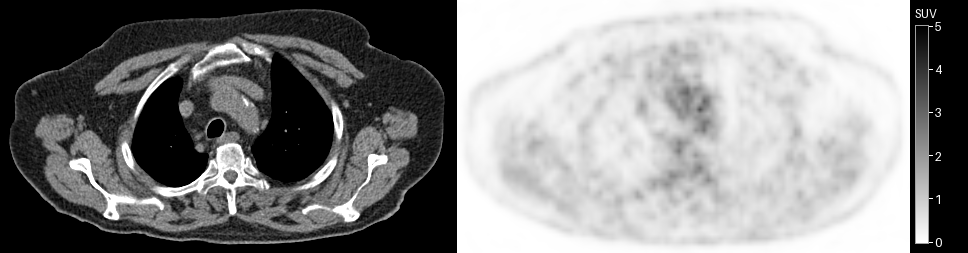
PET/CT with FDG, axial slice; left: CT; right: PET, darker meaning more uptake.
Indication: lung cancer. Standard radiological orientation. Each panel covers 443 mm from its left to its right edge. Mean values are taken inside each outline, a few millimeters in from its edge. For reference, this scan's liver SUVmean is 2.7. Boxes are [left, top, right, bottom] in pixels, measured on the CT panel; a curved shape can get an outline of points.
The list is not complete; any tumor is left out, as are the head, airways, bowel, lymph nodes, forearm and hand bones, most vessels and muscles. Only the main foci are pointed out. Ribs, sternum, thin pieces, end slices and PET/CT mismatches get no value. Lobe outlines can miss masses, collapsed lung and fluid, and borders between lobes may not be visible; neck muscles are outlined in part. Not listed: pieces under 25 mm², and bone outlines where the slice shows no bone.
Thoracic level.
Outlined structures:
- Left upper lobe: [251, 59, 332, 182]; SUVmean 0.5, well below the liver
- Right upper lobe: [133, 79, 206, 186]; SUVmean 0.5, well below the liver
- Aorta: [215, 87, 257, 131]; SUVmean 2.5, similar to the liver
- Left deep back muscles: [238, 189, 270, 211]; SUVmean 0.9
- Right deep back muscles: [193, 187, 226, 214]; SUVmean 1.0
- Left scapula: outline 371,154 383,155 386,161 372,169 368,181 358,191 352,203 358,214 356,218 345,220 324,208 309,209 319,205 332,209 346,203 366,181 368,157; SUVmean 1.0
- Right scapula: outline 82,158 89,161 94,181 109,194 129,194 137,200 155,198 159,205 120,204 118,218 105,216 108,202 103,193 83,171 70,166 71,161; SUVmean 0.9
- Sternum: [194, 43, 247, 73]
- Vertebrae (parts of two levels): [199, 144, 258, 192] and [227, 187, 235, 214]; SUVmean 1.6
- Right ribs: outline 171,66 174,67 174,71 150,92 134,118 142,96 148,87 and [122, 144, 132, 168] and outline 211,162 215,166 214,172 206,177 197,189 172,195 162,194 156,189 187,186 201,176
- Left ribs: [333, 106, 341, 138] and [298, 159, 335, 189] and [246, 160, 255, 173]